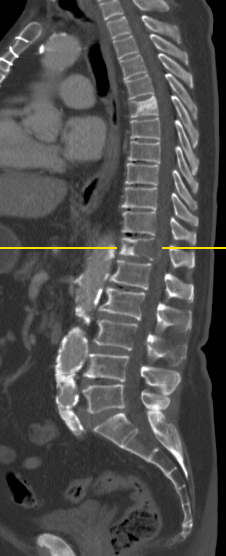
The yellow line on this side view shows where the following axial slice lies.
Level: T12.
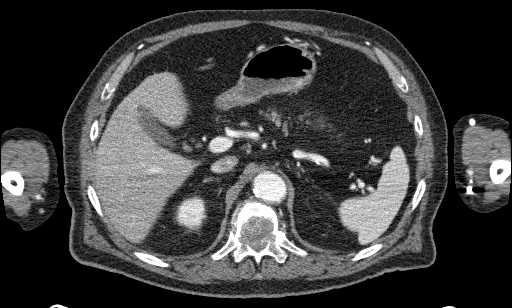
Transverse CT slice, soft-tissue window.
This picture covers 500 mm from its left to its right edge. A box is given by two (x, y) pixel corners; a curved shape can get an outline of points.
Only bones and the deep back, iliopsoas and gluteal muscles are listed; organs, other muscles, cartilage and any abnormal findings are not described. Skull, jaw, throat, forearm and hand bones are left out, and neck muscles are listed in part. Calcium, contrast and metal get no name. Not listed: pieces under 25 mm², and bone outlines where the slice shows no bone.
Structures:
T12: (234, 203)-(285, 262)
Left rib 8: (398, 78)-(407, 90)
Left rib 9: (415, 116)-(422, 133)
Left rib 10: (412, 179)-(425, 208)
Left rib 11: (354, 243)-(382, 259)
Left rib 12: (280, 235)-(307, 255)
Right rib 8: (101, 83)-(114, 98)
Right rib 9: (91, 120)-(97, 138)
Right rib 10: (87, 185)-(100, 213)
Right rib 11: (135, 253)-(166, 265)
Right rib 12: (211, 236)-(235, 259)
Left humerus: (490, 159)-(510, 183)
Right humerus: (1, 171)-(23, 195)
Left paraspinal muscles: (263, 257)-(334, 279)
Right paraspinal muscles: (188, 260)-(253, 279)